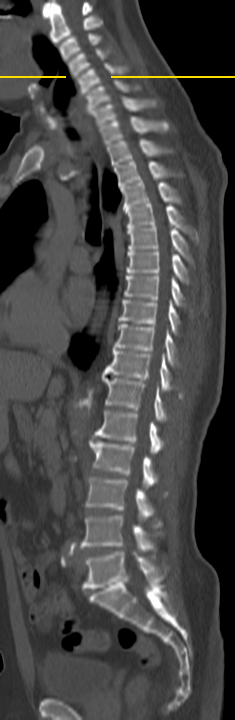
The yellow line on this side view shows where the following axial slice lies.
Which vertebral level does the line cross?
The line runs through the body of C5.
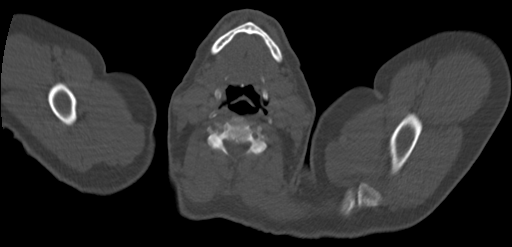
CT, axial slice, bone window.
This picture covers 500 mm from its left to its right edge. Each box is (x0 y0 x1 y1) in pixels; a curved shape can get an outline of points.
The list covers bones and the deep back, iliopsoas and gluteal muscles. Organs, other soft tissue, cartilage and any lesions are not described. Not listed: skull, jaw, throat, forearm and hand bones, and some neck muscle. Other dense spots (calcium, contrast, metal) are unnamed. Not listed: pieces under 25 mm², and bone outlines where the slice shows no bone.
Structures:
C5: (208 122 267 153)
Left clavicle: (341 191 354 213)
Left humerus: (388 113 422 175)
Right humerus: (48 82 76 125)
Left scapula: (357 183 381 206)
Left paraspinal muscles (part): (242 160 256 179)